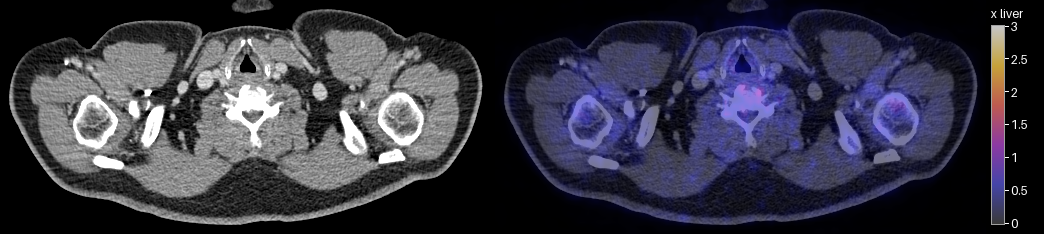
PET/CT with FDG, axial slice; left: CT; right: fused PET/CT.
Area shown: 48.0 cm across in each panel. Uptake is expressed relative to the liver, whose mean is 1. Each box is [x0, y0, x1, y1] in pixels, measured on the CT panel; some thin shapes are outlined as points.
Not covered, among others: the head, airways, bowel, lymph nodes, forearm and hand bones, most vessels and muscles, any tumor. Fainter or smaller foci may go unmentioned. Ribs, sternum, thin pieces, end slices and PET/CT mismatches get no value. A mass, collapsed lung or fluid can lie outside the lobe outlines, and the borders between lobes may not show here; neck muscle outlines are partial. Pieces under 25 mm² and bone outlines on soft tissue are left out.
Level of the middle cervical spine.
Left deep back muscles (part) [263, 121, 288, 152]: mean uptake 0.2 times the liver's. Right deep back muscles (part), [220, 126, 245, 151], mean uptake 0.4 times the liver's. Left clavicle, [340, 112, 366, 152], mean uptake 0.5 times the liver's. The right clavicle is at [138, 106, 163, 146], mean uptake 0.3 times the liver's. Left humerus [378, 92, 422, 144]: mean uptake 0.5 times the liver's. Right humerus, [73, 95, 117, 149], mean uptake 0.4 times the liver's. Left scapula [379, 148, 403, 163]: mean uptake 0.2 times the liver's. The right scapula is at [94, 155, 122, 168] and [129, 102, 140, 117]. The cervical vertebra is at outline 243,88 258,96 261,94 258,90 262,89 267,96 270,95 265,101 269,107 280,103 277,112 268,115 258,125 255,140 249,127 238,118 226,115 227,109 223,105 234,107 238,102 226,94 236,98.